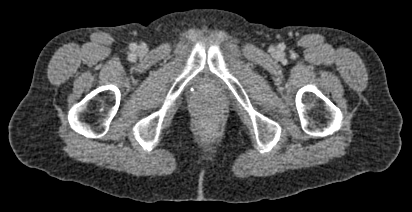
Transverse CT slice, soft-tissue window.
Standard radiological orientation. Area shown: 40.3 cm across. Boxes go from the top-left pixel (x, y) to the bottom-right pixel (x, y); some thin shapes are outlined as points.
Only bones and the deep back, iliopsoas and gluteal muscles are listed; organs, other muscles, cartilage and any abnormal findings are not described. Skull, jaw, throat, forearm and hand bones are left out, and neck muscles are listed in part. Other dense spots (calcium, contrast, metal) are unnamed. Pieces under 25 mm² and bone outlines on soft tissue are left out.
Pelvis.
Left ischium and pubis at outline (211, 43) (218, 44) (227, 70) (240, 84) (252, 108) (280, 126) (278, 140) (269, 151) (261, 153) (256, 148) (258, 143) (253, 124) (227, 84) (210, 70) (208, 47). The right ischium and pubis are at outline (198, 41) (204, 46) (203, 68) (184, 84) (164, 114) (157, 142) (150, 150) (145, 150) (136, 139) (133, 127) (142, 118) (162, 108). Left femur at (295, 85) to (342, 136). Right femur at (68, 84) to (120, 137). Left gluteus maximus: (235, 138) to (344, 177). The right gluteus maximus is at (67, 135) to (174, 174). The left iliopsoas muscle is at (292, 64) to (314, 85). The right iliopsoas muscle is at (101, 58) to (123, 80).